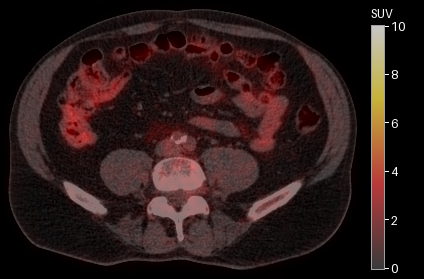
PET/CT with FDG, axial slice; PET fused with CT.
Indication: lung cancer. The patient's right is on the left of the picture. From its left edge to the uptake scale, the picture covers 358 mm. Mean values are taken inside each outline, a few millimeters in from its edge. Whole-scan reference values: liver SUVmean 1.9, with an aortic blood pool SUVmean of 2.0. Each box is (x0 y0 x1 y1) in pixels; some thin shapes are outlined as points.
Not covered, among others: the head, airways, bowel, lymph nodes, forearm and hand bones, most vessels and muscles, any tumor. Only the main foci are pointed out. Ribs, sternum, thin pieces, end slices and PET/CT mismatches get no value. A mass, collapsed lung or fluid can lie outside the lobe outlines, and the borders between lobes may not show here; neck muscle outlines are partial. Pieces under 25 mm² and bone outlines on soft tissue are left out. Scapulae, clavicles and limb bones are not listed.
Lower abdomen, at the iliac crests.
Outlined structures:
- Left iliac artery: (184 136 195 151)
- Right iliac artery: (170 132 185 143)
- Right iliac vein: (161 146 166 151)
- Left paraspinal muscles: (186 216 243 252); mean SUV 0.6
- Right paraspinal muscles: (107 216 172 252); mean SUV 0.6
- Left psoas muscle: (207 145 256 190); mean SUV 0.8
- Right psoas muscle: (98 149 147 194); mean SUV 0.7
- Left pelvic bone: outline 297,179 302,179 302,185 286,202 250,222 247,212 253,203; mean SUV 1.2
- Right pelvic bone: (63 179 106 215); mean SUV 0.8
- Vertebrae (parts of two levels): (152 156 205 189) and (147 196 165 212) and (189 196 208 214) and outline 187,203 194,204 202,212 186,215 180,220 183,235 180,240 176,237 178,235 175,220 155,212 166,204 176,213 180,213; mean SUV 1.6